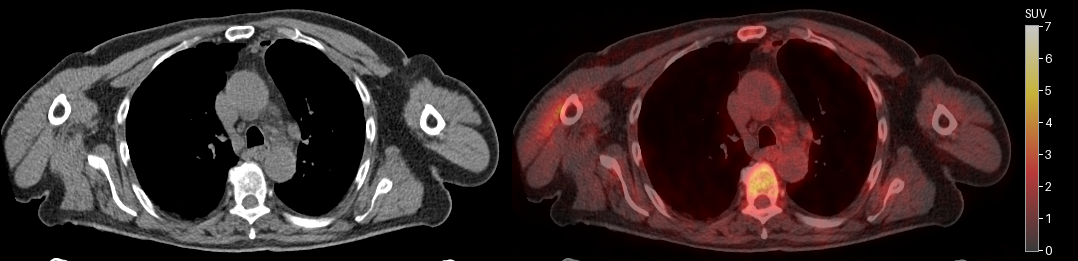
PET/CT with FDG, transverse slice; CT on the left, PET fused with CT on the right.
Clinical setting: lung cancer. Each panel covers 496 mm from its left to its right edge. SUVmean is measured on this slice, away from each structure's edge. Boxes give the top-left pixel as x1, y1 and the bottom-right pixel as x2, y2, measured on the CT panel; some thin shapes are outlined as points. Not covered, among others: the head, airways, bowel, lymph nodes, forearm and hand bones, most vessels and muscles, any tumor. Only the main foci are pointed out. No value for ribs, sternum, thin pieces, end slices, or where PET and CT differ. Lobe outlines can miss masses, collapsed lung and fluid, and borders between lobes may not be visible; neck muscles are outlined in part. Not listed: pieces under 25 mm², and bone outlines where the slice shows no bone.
Thoracic level.
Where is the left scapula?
At x1=356 y1=178 x2=391 y2=220.
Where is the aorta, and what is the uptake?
At x1=228 y1=72 x2=268 y2=111 and x1=264 y1=146 x2=296 y2=182; SUVmean about 1.4.
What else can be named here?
Right lower lobe: outline 223,185 217,204 202,216 177,216 160,207 188,205
Sternum: x1=225 y1=25 x2=253 y2=40
Left humerus: x1=420 y1=104 x2=444 y2=134; SUVmean about 0.9
Right humerus: x1=48 y1=94 x2=70 y2=124; SUVmean about 1.5
Right ribs: x1=152 y1=41 x2=185 y2=68 and x1=118 y1=98 x2=128 y2=122 and x1=120 y1=143 x2=128 y2=165 and x1=134 y1=186 x2=159 y2=217
Right upper lobe: x1=126 y1=43 x2=240 y2=207; SUVmean about 0.4
Right scapula: outline 90,155 102,158 118,199 134,211 134,215 116,203 105,174 90,164
Right deep back muscles: x1=214 y1=215 x2=247 y2=234; SUVmean about 0.9
Vertebrae (parts of two levels): x1=231 y1=165 x2=268 y2=222 and x1=249 y1=229 x2=254 y2=237; SUVmean about 3.6
Left deep back muscles: x1=257 y1=215 x2=288 y2=233; SUVmean about 0.9
Left upper lobe: x1=266 y1=40 x2=364 y2=214; SUVmean about 0.4
Left ribs: x1=295 y1=31 x2=322 y2=48 and x1=355 y1=78 x2=368 y2=102 and x1=366 y1=118 x2=374 y2=142 and x1=357 y1=160 x2=368 y2=190 and x1=286 y1=215 x2=330 y2=227
There is a focus of increased uptake in the right arm or shoulder (peak SUV 3.6 in this picture), at x1=34 y1=102 x2=52 y2=131.